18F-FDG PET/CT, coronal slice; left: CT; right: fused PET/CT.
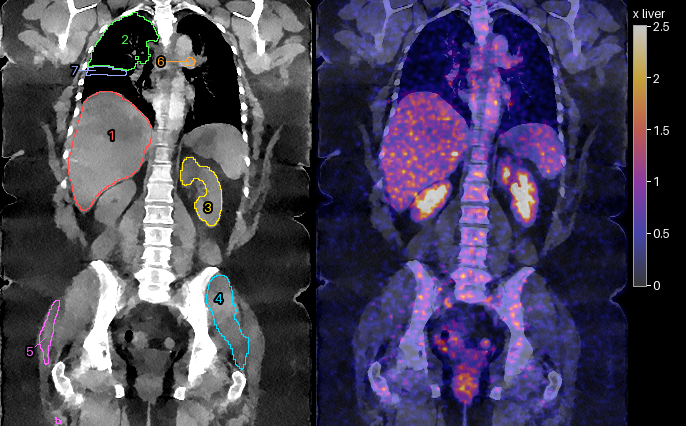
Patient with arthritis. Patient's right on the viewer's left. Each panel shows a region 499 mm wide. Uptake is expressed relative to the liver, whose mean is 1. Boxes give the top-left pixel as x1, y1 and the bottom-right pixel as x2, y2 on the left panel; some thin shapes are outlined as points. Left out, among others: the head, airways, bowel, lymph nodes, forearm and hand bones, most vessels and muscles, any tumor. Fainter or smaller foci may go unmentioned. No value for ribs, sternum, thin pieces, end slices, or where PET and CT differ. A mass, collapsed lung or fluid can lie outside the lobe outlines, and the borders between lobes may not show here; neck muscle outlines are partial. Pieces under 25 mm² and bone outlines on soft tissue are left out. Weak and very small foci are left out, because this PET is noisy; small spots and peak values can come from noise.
The plane lies in the back part of the trunk.
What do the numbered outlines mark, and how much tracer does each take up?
1: liver, here 1.0 times the whole liver's mean
2: right upper lobe, mean uptake 0.3 times the liver's
3: left kidney, mean uptake 2.5 times the liver's
4: left gluteus medius, mean uptake 0.3 times the liver's
5: right gluteus maximus, mean uptake 0.2 times the liver's
6: pulmonary artery
7: right middle lobe
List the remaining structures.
Right kidney: x1=94 y1=179 x2=134 y2=220; over 2.5 x liver, where the scale ends
Left lower lobe: x1=184 y1=92 x2=240 y2=131; mean uptake 0.4 times the liver's
Right lower lobe: outline 132,69 128,74 130,80 141,81 143,84 146,76 150,79 150,85 143,86 140,93 153,107 153,124 137,105 118,90 93,90 82,98 85,76 125,76 127,71; mean uptake 0.4 times the liver's
Left upper lobe: x1=178 y1=12 x2=239 y2=113; mean uptake 0.3 times the liver's
Spleen: x1=184 y1=124 x2=243 y2=178; mean uptake 0.8 times the liver's
Aorta: x1=165 y1=69 x2=184 y2=146 and x1=175 y1=35 x2=191 y2=64; mean uptake 0.9 times the liver's
Left gluteus maximus: x1=242 y1=304 x2=262 y2=385 and x1=228 y1=415 x2=246 y2=425; mean uptake 0.3 times the liver's
Right gluteus medius: x1=52 y1=266 x2=97 y2=359; mean uptake 0.3 times the liver's
Left gluteus minimus: x1=216 y1=339 x2=224 y2=348
Right gluteus minimus: outline 86,330 87,334 81,341 76,353 70,355 77,336
Left psoas: x1=173 y1=195 x2=193 y2=269; mean uptake 0.2 times the liver's
Right psoas: x1=120 y1=194 x2=143 y2=258; mean uptake 0.2 times the liver's
Left ilium and acetabulum: x1=187 y1=266 x2=217 y2=383; mean uptake 0.7 times the liver's
Left inferior pubic (ischiopubic) ramus and ischium: x1=173 y1=384 x2=185 y2=399; mean uptake 0.6 times the liver's
Right ilium and acetabulum: x1=83 y1=260 x2=117 y2=371; mean uptake 0.7 times the liver's
Right inferior pubic (ischiopubic) ramus and ischium: x1=114 y1=384 x2=122 y2=398
Sacrum: x1=138 y1=284 x2=188 y2=315 and x1=116 y1=282 x2=125 y2=308; mean uptake 0.9 times the liver's
Left femur: x1=229 y1=371 x2=244 y2=400 and x1=205 y1=357 x2=215 y2=369; mean uptake 0.3 times the liver's
Right femur: x1=52 y1=361 x2=81 y2=404 and x1=79 y1=346 x2=98 y2=371; mean uptake 0.5 times the liver's
Left scapula: outline 252,0 262,0 256,22 258,34 265,44 263,45 263,53 260,55 257,53 255,26 245,16 238,14 249,16 255,8 255,1; mean uptake 0.3 times the liver's
Right scapula: outline 67,0 73,0 73,4 77,9 90,5 77,11 71,17 64,46 60,49 58,35 65,30 70,15; mean uptake 0.3 times the liver's
Vertebrae (parts of 12 levels): x1=154 y1=0 x2=169 y2=4 and x1=154 y1=5 x2=173 y2=18 and x1=156 y1=19 x2=172 y2=30 and x1=160 y1=31 x2=170 y2=41 and x1=157 y1=137 x2=167 y2=143 and x1=156 y1=146 x2=167 y2=151 and x1=154 y1=154 x2=168 y2=161 and x1=149 y1=164 x2=171 y2=180 and x1=145 y1=182 x2=172 y2=200 and x1=143 y1=205 x2=172 y2=221 and x1=144 y1=226 x2=171 y2=244 and x1=141 y1=246 x2=169 y2=264 and x1=133 y1=267 x2=174 y2=289; mean uptake 0.9 times the liver's
Right ribs: x1=121 y1=2 x2=142 y2=16 and x1=99 y1=25 x2=107 y2=31 and x1=88 y1=46 x2=93 y2=51 and x1=82 y1=62 x2=86 y2=69 and x1=79 y1=79 x2=83 y2=84 and x1=76 y1=92 x2=81 y2=99 and x1=73 y1=107 x2=78 y2=116 and x1=68 y1=127 x2=71 y2=134 and x1=63 y1=150 x2=67 y2=158 and x1=61 y1=180 x2=65 y2=188
Left ribs: x1=182 y1=2 x2=203 y2=13 and x1=216 y1=24 x2=224 y2=31 and x1=230 y1=46 x2=235 y2=53 and x1=236 y1=67 x2=240 y2=74 and x1=239 y1=86 x2=243 y2=93 and x1=241 y1=102 x2=246 y2=109 and x1=241 y1=115 x2=246 y2=121 and x1=243 y1=131 x2=246 y2=141 and x1=244 y1=157 x2=248 y2=165 and x1=244 y1=187 x2=248 y2=195
On PET there is increased uptake at x1=187 y1=167 x2=193 y2=178 and x1=194 y1=175 x2=218 y2=218, in or next to the left kidney (brightest of these: peak over 2.5 x liver, where the scale ends). Increased uptake in or close to the right kidney lies at x1=100 y1=185 x2=130 y2=213; peak over 2.5 x liver, where the scale ends.